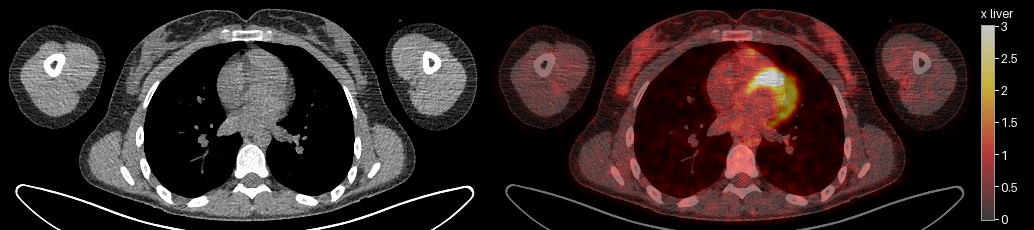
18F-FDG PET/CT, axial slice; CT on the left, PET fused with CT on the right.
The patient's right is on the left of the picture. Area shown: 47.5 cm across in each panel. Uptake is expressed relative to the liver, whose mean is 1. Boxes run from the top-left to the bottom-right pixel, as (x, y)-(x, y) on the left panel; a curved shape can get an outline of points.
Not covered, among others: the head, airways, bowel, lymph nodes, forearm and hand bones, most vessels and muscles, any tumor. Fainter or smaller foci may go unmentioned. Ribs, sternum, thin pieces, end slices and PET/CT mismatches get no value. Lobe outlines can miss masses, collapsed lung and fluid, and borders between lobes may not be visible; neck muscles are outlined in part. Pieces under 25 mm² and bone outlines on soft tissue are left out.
Chest.
[{"structure": "left lower lobe", "location": "(267, 121)-(353, 195)", "uptake": "mean uptake 0.3 times the liver's"}, {"structure": "right lower lobe", "location": "(144, 113)-(241, 197)", "uptake": "mean uptake 0.3 times the liver's"}, {"structure": "right middle lobe", "location": "(147, 41)-(243, 120)", "uptake": "mean uptake 0.2 times the liver's"}, {"structure": "left upper lobe", "location": "(258, 42)-(352, 126)", "uptake": "mean uptake 0.5 times the liver's"}, {"structure": "myocardium", "location": "(269, 82)-(288, 105)", "uptake": "peak above 3 times the liver's mean, the top of the scale"}, {"structure": "left atrium", "location": "(229, 100)-(279, 130)", "uptake": "mean uptake 0.8 times the liver's"}, {"structure": "right atrium", "location": "(215, 65)-(243, 107)", "uptake": "mean uptake 0.7 times the liver's"}, {"structure": "left ventricle", "location": "(264, 88)-(274, 99)"}, {"structure": "right ventricle", "location": "(244, 49)-(286, 82)", "uptake": "mean uptake 1.4 times the liver's"}, {"structure": "aorta", "location": "(253, 130)-(270, 147) and (247, 84)-(261, 97)", "uptake": "mean uptake 1.1 times the liver's"}, {"structure": "left deep back muscles", "location": "(257, 194)-(292, 212)", "uptake": "mean uptake 0.3 times the liver's"}, {"structure": "right deep back muscles", "location": "(212, 193)-(248, 212)", "uptake": "mean uptake 0.4 times the liver's"}, {"structure": "left humerus", "location": "(422, 52)-(440, 74)", "uptake": "mean uptake 0.2 times the liver's"}, {"structure": "right humerus", "location": "(44, 53)-(64, 76)", "uptake": "mean uptake 0.3 times the liver's"}, {"structure": "left scapula", "location": "(369, 163)-(379, 176)"}, {"structure": "right scapula", "location": "(121, 167)-(133, 183)"}, {"structure": "sternum", "location": "(231, 30)-(262, 40)"}, {"structure": "vertebra", "location": "(235, 145)-(266, 178) and (233, 186)-(269, 198)", "uptake": "mean uptake 1.0 times the liver's"}, {"structure": "right ribs", "location": "(144, 82)-(157, 107) and (136, 128)-(143, 145) and (141, 159)-(149, 178) and (156, 186)-(172, 202) and (189, 197)-(208, 205)"}, {"structure": "left ribs", "location": "(344, 86)-(356, 116) and (354, 139)-(360, 158) and (347, 166)-(356, 182) and (332, 186)-(343, 201) and (295, 194)-(316, 204)"}]